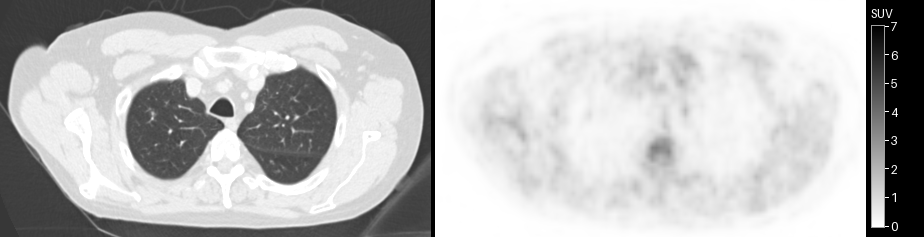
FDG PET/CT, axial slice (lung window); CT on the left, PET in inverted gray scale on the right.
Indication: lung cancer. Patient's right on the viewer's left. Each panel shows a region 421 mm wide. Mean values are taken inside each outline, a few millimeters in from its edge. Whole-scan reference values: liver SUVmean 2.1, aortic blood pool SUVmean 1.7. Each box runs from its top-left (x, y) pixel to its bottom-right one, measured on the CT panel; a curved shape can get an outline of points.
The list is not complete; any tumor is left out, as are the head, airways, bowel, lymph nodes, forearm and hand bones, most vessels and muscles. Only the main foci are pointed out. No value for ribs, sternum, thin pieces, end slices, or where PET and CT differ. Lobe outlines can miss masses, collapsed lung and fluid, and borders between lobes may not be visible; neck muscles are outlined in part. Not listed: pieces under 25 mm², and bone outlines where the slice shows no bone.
Thoracic level.
Left lower lobe, (250, 150) to (320, 183), SUVmean about 0.4, well below the liver. Left upper lobe, (237, 66) to (336, 157), SUVmean about 0.3, well below the liver. Right upper lobe (126, 79) to (223, 178): SUVmean about 0.3, well below the liver. Left deep back muscles (232, 181) to (260, 202): SUVmean about 0.7. Right deep back muscles, (187, 178) to (220, 203), SUVmean about 0.9. Left clavicle at (250, 66) to (257, 76). Right clavicle: (192, 56) to (207, 75). Left scapula at outline (365, 131) (377, 131) (379, 137) (366, 144) (362, 163) (334, 194) (335, 206) (321, 211) (310, 211) (313, 206) (324, 203) (358, 164) (362, 157). The right scapula is at outline (76, 109) (82, 109) (88, 118) (91, 130) (91, 138) (90, 139) (90, 147) (89, 148) (90, 156) (98, 171) (104, 177) (108, 179) (122, 191) (125, 191) (128, 193) (135, 192) (140, 198) (138, 201) (132, 195) (126, 192) (125, 193) (117, 189) (114, 189) (104, 185) (100, 186) (96, 191) (94, 196) (92, 197) (88, 197) (81, 192) (80, 187) (89, 179) (90, 169) (83, 155) (83, 145) (80, 137) (76, 133) (69, 130) (65, 125) (65, 120) (68, 115) (72, 111), SUVmean about 1.5. The sternum is at (202, 47) to (260, 69). Vertebrae (parts of two levels), (212, 133) to (239, 160) and outline (209, 167) (216, 169) (221, 175) (229, 175) (232, 170) (242, 167) (243, 171) (229, 184) (229, 206) (224, 205) (223, 187) (218, 179) (207, 172) and (244, 176) to (257, 188), SUVmean about 2.8. Right ribs: (149, 66) to (180, 82) and (117, 89) to (129, 115) and (121, 143) to (134, 169). Left ribs at (269, 53) to (296, 69) and (317, 66) to (336, 88) and (335, 115) to (345, 146) and outline (326, 169) (317, 185) (297, 194) (267, 189) (259, 185) (256, 179) (262, 176) (281, 186) (294, 186).